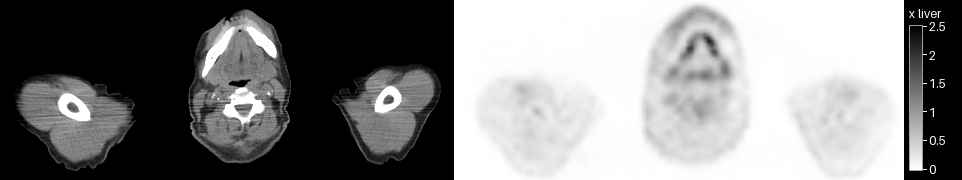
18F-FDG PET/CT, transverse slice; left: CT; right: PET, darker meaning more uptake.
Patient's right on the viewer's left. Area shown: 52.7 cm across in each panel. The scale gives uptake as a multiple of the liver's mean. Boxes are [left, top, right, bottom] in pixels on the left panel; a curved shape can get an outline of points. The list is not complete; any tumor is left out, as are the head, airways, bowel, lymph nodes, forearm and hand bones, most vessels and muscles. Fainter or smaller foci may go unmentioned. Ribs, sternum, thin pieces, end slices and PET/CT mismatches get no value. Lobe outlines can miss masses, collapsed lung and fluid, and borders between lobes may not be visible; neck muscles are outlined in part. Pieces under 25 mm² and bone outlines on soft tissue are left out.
Level of the middle cervical spine.
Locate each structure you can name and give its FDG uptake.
Left humerus, [375, 86, 400, 112], mean uptake 0.4 times the liver's. Right humerus, [58, 93, 89, 120], mean uptake 0.4 times the liver's. Cervical vertebrae (parts of two levels) at [236, 88, 246, 93] and [224, 93, 263, 124].
There is a focus of increased uptake at the level of the middle of the neck, over 4 cm in front of the spine (peak uptake 2.2 times the liver's mean), at [249, 35, 262, 55].